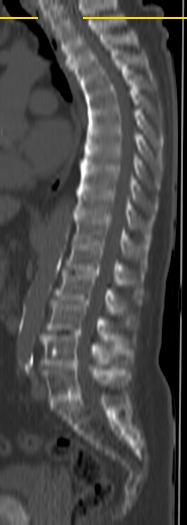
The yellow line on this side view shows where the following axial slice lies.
The line crosses the T1 vertebral body.
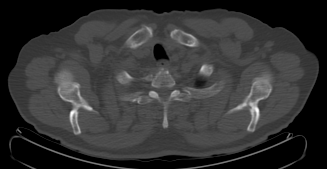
CT, axial slice, bone window.
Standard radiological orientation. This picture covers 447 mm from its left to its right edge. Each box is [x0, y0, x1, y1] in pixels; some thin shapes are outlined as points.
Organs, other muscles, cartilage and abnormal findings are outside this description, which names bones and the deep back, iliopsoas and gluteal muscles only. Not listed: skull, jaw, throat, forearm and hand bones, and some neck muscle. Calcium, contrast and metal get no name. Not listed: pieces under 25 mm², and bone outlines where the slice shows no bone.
T1: [151, 71, 174, 87] and [163, 96, 172, 108] and [150, 95, 160, 101]. The part of T2 is at [171, 90, 189, 101] and [138, 96, 151, 103] and [163, 109, 167, 127] and [149, 91, 157, 95]. The left rib 1 is at [199, 61, 212, 76]. The left rib 2 is at [183, 84, 221, 98]. Right rib 1 at [116, 70, 132, 83]. Right rib 2: [123, 91, 143, 100]. Left clavicle at [171, 30, 200, 47]. Right clavicle at [124, 27, 151, 47]. Left humerus: [255, 70, 273, 89]. Right humerus: [54, 68, 77, 92]. The left scapula is at outline 254,78 259,84 271,90 266,98 257,103 260,118 254,130 251,131 247,129 251,119 249,110 246,108 231,110 249,92. Right scapula at outline 78,83 81,94 94,110 83,108 79,110 77,121 80,132 74,133 68,120 73,107 63,100 58,92 70,92. Left paraspinal muscles at [169, 102, 189, 124]. Right paraspinal muscles at [138, 102, 160, 125].